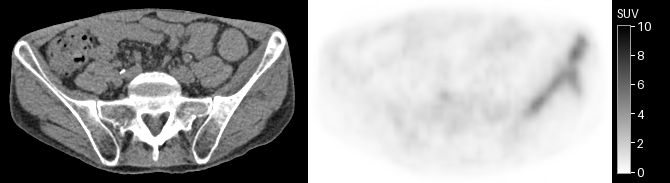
FDG PET/CT, transverse slice; CT on the left, PET in inverted gray scale on the right.
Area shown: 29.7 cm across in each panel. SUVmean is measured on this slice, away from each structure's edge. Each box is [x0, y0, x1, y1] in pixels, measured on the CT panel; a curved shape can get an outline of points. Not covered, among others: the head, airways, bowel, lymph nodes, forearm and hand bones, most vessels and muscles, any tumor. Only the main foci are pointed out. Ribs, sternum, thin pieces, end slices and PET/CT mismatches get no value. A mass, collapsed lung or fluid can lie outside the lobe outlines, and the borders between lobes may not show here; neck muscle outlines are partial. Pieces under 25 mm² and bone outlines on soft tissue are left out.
Pelvis.
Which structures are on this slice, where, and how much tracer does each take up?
Left iliac artery at [183, 55, 190, 62]. Right iliac artery: [112, 63, 119, 66]. Left iliac vein, [171, 67, 194, 82], mean SUV 1.0. Right iliac vein: [112, 72, 122, 85]. The left paraspinal muscles are at [162, 141, 188, 163], mean SUV 0.7. Right paraspinal muscles [123, 143, 150, 165]: mean SUV 0.7. The left gluteus maximus is at outline 257,124 262,124 262,128 256,136 225,153 220,151 220,146 226,138 241,134, mean SUV 0.5. The right gluteus maximus is at outline 45,123 81,138 90,149 90,154 80,153 46,134 40,128, mean SUV 0.6. Left gluteus medius, outline 280,60 285,61 287,73 279,102 242,130 228,133 229,123 253,90 259,88 272,94 271,69, mean SUV 0.8. Right gluteus medius outline 17,66 77,121 82,134 26,108 15,86: mean SUV 0.7. The left iliopsoas muscle is at outline 260,46 255,60 248,64 241,79 227,93 220,91 221,83 208,85 192,71 192,64 203,58 219,58 228,67 225,83, mean SUV 0.7. Right iliopsoas muscle [40, 58, 114, 99]: mean SUV 0.7. The left iliac bone is at outline 273,31 283,34 285,46 240,100 208,161 199,164 192,146 199,128 212,112 213,99 229,97 243,89 266,55, mean SUV 1.3 outside the foci. The right iliac bone is at outline 18,40 28,43 43,72 61,93 70,99 96,103 99,121 119,148 116,164 101,162 77,117 18,59 14,50, mean SUV 1.2. Sacrum, [97, 91, 212, 159], mean SUV 1.6. Vertebra: [130, 73, 175, 85].
A focus of increased uptake lies at the edge of the left iliac bone, at [262, 40, 274, 60]; SUV up to 5.3 here. A focus of increased uptake lies in the left iliac bone, at [224, 97, 235, 108]; SUV up to 4.6 here. There is a focus of increased uptake at the edge of the left iliac bone (SUV up to 4.2 here), at [254, 72, 266, 79]. There is a focus of increased uptake in the left iliac bone (SUV up to 4.2 here), at [245, 78, 251, 86].